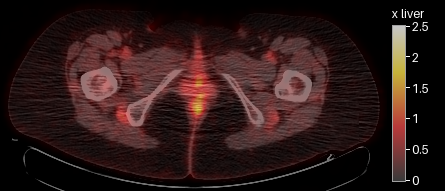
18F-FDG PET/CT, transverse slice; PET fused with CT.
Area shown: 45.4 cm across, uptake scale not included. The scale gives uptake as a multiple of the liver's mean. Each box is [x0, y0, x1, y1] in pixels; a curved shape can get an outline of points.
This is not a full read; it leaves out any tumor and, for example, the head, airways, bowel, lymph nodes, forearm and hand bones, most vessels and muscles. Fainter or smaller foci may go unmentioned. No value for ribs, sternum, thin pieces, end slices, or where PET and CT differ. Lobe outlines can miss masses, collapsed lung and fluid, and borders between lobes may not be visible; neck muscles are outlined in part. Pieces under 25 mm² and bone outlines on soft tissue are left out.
The slice passes through the pelvis.
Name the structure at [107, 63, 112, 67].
Right iliopsoas muscle.
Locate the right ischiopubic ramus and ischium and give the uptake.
Outline 174,70 180,71 152,98 141,124 132,125 126,115 128,106 151,94; about 0.3 x liver.
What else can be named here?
Left ischiopubic ramus and ischium: outline 223,74 234,79 247,99 261,113 263,122 260,126 250,121 243,103; about 0.3 x liver
Left gluteus maximus: [227, 107, 317, 149]; about 0.2 x liver
Left femur: [275, 70, 311, 102]; about 0.3 x liver
Right gluteus maximus: [75, 103, 154, 148]; about 0.3 x liver
Right femur: [80, 67, 116, 101]; about 0.4 x liver